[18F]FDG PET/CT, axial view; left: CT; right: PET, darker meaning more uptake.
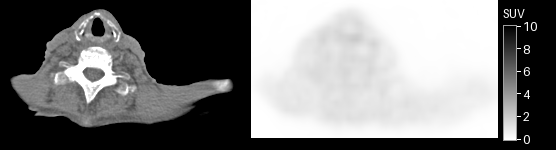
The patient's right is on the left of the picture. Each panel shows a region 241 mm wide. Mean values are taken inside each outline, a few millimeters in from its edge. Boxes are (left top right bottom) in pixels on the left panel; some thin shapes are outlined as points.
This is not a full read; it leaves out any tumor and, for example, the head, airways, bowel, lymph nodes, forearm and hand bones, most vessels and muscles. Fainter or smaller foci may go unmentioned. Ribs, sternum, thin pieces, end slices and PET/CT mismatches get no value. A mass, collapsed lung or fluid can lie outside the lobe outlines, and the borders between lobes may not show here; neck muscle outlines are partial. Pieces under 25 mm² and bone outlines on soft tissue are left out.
Level of the lower cervical spine.
Left deep back muscles (part) (95 90 122 116): SUVmean about 1.0. Right deep back muscles (part), (57 84 82 111), SUVmean about 1.0. The left clavicle is at (216 81 227 87). Vertebrae (parts of three levels), (83 47 109 59) and outline 82,54 95,60 108,58 111,71 124,72 128,76 118,77 114,83 102,86 88,102 82,85 68,76 67,68 61,64 65,61 75,66 and (55 72 65 83) and (118 84 126 94), SUVmean about 1.2.